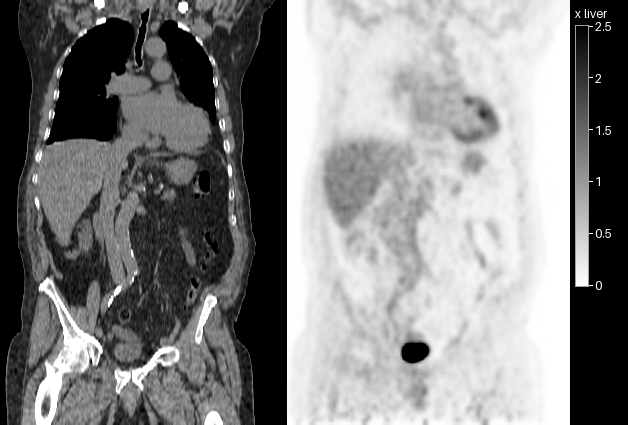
FDG PET/CT, coronal reformat; CT on the left, PET in inverted gray scale on the right.
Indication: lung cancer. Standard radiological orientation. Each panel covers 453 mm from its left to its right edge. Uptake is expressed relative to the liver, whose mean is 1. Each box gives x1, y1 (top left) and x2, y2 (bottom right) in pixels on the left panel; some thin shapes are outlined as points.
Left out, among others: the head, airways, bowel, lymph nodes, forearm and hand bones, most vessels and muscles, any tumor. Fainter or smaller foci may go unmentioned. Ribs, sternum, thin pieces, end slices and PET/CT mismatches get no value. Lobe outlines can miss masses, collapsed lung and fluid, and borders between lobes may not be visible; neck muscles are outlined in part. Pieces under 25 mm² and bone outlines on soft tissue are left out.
The plane lies in the middle of the trunk.
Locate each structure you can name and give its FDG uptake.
Urinary bladder x1=115 y1=344 x2=141 y2=361: peak above 2.5 times the liver's mean, the top of the scale. The liver is at x1=38 y1=141 x2=110 y2=246 and x1=121 y1=159 x2=127 y2=168, here 1.1 times the whole liver's mean. The right lower lobe is at x1=46 y1=103 x2=115 y2=143, mean uptake 0.3 times the liver's. Right middle lobe, x1=54 y1=87 x2=115 y2=121 and x1=115 y1=100 x2=117 y2=105, mean uptake 0.2 times the liver's. Left upper lobe, x1=159 y1=22 x2=215 y2=118, mean uptake 0.2 times the liver's. Right upper lobe x1=59 y1=19 x2=133 y2=90: mean uptake 0.2 times the liver's. Pancreas, x1=162 y1=191 x2=175 y2=202, mean uptake 0.5 times the liver's. The stomach is at x1=163 y1=156 x2=196 y2=183 and x1=149 y1=159 x2=161 y2=165, mean uptake 0.7 times the liver's. Myocardium, outline 178,103 194,103 204,112 210,133 207,143 205,146 201,146 200,149 192,149 191,152 178,152 177,149 169,149 162,140 162,134 164,134 168,141 185,147 186,144 196,144 202,136 203,125 196,112 189,111 188,108 179,108, mean uptake 1.1 times the liver's. Left atrium x1=124 y1=94 x2=176 y2=133: mean uptake 0.8 times the liver's. Right atrium x1=124 y1=125 x2=143 y2=140: mean uptake 0.6 times the liver's. Left ventricle, x1=162 y1=106 x2=202 y2=146, mean uptake 1.0 times the liver's. Aorta x1=115 y1=187 x2=138 y2=271 and x1=146 y1=37 x2=165 y2=55: mean uptake 0.9 times the liver's. Left iliac or femoral artery: x1=169 y1=319 x2=179 y2=343. Right iliac artery at outline 128,272 134,272 130,286 125,286 124,290 116,293 104,311 101,311 102,300 106,294 114,291 115,287 122,284. Right external iliac artery at x1=107 y1=334 x2=111 y2=340. The left external iliac or femoral vein is at x1=160 y1=337 x2=169 y2=346. The right iliac vein is at x1=95 y1=328 x2=101 y2=336. Right common iliac vein: x1=113 y1=278 x2=120 y2=283. The inferior vena cava is at outline 123,128 123,136 127,137 128,141 140,141 140,143 134,149 128,150 126,158 123,159 120,166 120,180 117,184 118,199 115,203 113,216 113,233 117,244 117,252 120,253 124,274 123,277 113,277 108,261 102,219 99,215 99,200 104,186 105,162 109,158 110,147 118,140 118,137 122,136, mean uptake 0.8 times the liver's. Portal and splenic vein: x1=154 y1=187 x2=160 y2=193. Pulmonary artery, x1=111 y1=75 x2=149 y2=93 and x1=152 y1=62 x2=169 y2=80, mean uptake 0.8 times the liver's. The right gluteus medius is at x1=29 y1=303 x2=48 y2=352, mean uptake 0.4 times the liver's. Left gluteus minimus at x1=206 y1=312 x2=215 y2=340. The right gluteus minimus is at x1=45 y1=297 x2=59 y2=349, mean uptake 0.4 times the liver's. Left iliopsoas x1=178 y1=303 x2=205 y2=383: mean uptake 0.3 times the liver's. Right iliopsoas, x1=62 y1=287 x2=98 y2=333 and x1=62 y1=381 x2=66 y2=386, mean uptake 0.5 times the liver's. Left hip bone, outline 163,347 175,347 178,353 177,361 173,361 172,365 161,365 161,362 158,361 157,365 150,368 141,378 142,390 140,390 140,387 132,380 132,372 135,369 141,369 142,366 146,366 147,362 151,361 152,356 158,350 162,350, mean uptake 0.5 times the liver's. The left ilium is at outline 208,294 215,297 215,305 208,312 207,318 202,325 201,340 197,343 195,334 203,315, mean uptake 0.5 times the liver's. Right ilium and acetabulum outline 45,278 49,278 52,281 58,299 74,324 83,334 87,334 88,337 94,337 94,340 101,347 101,358 97,365 93,365 91,356 87,355 83,349 78,349 77,346 65,346 64,328 59,318 56,303 48,293 45,293 44,290 39,290 39,284 42,284: mean uptake 0.6 times the liver's. Right pubic bone: x1=115 y1=369 x2=129 y2=393. The left clavicle is at x1=178 y1=3 x2=187 y2=11. Right clavicle at x1=95 y1=0 x2=103 y2=8. Left femur: x1=205 y1=412 x2=221 y2=424. Right femur, x1=35 y1=344 x2=88 y2=424, mean uptake 0.5 times the liver's. Right ribs: x1=97 y1=19 x2=105 y2=24 and x1=78 y1=28 x2=85 y2=36 and x1=64 y1=47 x2=70 y2=55 and x1=57 y1=69 x2=61 y2=77 and x1=54 y1=91 x2=58 y2=99 and x1=49 y1=112 x2=53 y2=118 and x1=45 y1=128 x2=49 y2=140 and x1=36 y1=150 x2=41 y2=161 and x1=32 y1=175 x2=36 y2=183 and x1=35 y1=197 x2=38 y2=208. Left ribs: x1=178 y1=22 x2=188 y2=30 and x1=196 y1=37 x2=202 y2=46 and x1=209 y1=56 x2=214 y2=65 and x1=213 y1=78 x2=217 y2=86 and x1=215 y1=100 x2=218 y2=108 and x1=219 y1=119 x2=223 y2=130 and x1=224 y1=141 x2=229 y2=152 and x1=228 y1=166 x2=231 y2=177 and x1=229 y1=191 x2=233 y2=199.